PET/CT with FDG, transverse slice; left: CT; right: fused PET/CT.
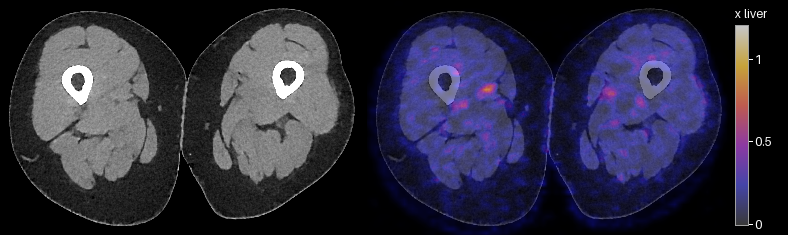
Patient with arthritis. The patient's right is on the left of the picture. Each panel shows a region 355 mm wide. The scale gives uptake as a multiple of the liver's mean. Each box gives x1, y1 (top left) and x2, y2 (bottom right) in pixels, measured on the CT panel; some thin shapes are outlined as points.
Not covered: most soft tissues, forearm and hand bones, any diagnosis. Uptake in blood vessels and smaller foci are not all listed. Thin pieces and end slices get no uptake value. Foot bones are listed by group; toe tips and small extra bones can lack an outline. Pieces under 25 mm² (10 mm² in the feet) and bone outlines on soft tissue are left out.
The slice passes through the thighs.
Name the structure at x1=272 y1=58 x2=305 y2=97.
Left femur, mean uptake 0.1 times the liver's.
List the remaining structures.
Right femur: x1=61 y1=64 x2=93 y2=103; mean uptake 0.1 times the liver's